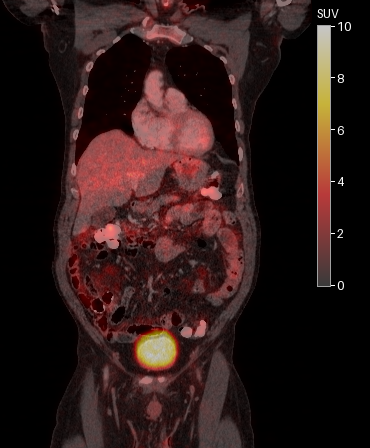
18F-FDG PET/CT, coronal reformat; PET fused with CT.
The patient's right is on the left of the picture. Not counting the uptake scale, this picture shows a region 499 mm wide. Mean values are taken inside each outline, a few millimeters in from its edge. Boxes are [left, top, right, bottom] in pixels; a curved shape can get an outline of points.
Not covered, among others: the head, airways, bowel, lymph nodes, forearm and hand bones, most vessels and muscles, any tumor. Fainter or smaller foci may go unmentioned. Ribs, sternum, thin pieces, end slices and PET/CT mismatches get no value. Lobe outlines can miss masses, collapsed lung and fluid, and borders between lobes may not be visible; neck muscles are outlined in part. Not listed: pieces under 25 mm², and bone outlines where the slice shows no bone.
The plane lies in the middle of the trunk.
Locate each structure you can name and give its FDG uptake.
[{"structure": "bladder", "location": "[138, 338, 174, 370]", "uptake": "peak above the display maximum of SUV 10"}, {"structure": "gallbladder", "location": "[90, 206, 114, 226]", "uptake": "mean SUV 1.1"}, {"structure": "liver", "location": "[72, 129, 184, 234]", "uptake": "mean SUV 2.2"}, {"structure": "lower lobe of the right lung", "location": "outline 106,125 118,127 112,127 94,135 81,151 76,162 77,136"}, {"structure": "middle lobe of the right lung", "location": "[79, 99, 135, 134]", "uptake": "mean SUV 0.4"}, {"structure": "upper lobe of the left lung", "location": "[166, 46, 237, 159]", "uptake": "mean SUV 0.3"}, {"structure": "upper lobe of the right lung", "location": "[85, 35, 149, 103]", "uptake": "mean SUV 0.3"}, {"structure": "pancreas", "location": "[146, 195, 178, 214]", "uptake": "mean SUV 1.1"}, {"structure": "stomach with its contents", "location": "[174, 157, 207, 190] and [136, 201, 146, 210]", "uptake": "mean SUV 2.1"}, {"structure": "heart muscle", "location": "[169, 109, 215, 155]", "uptake": "mean SUV 2.0"}, {"structure": "right atrium", "location": "[129, 98, 153, 145]", "uptake": "mean SUV 1.7"}, {"structure": "left ventricle", "location": "[182, 116, 209, 150]", "uptake": "mean SUV 2.3"}, {"structure": "right ventricle", "location": "[147, 100, 187, 150]", "uptake": "mean SUV 2.0"}, {"structure": "aorta", "location": "[144, 71, 161, 107]", "uptake": "mean SUV 2.0"}, {"structure": "right femoral artery", "location": "[104, 369, 107, 377]"}, {"structure": "portal or splenic vein", "location": "[131, 175, 138, 188]"}, {"structure": "pulmonary artery", "location": "[165, 88, 184, 101]", "uptake": "mean SUV 1.8"}, {"structure": "right pubic bone near the pubic tubercle", "location": "[141, 377, 150, 383]"}, {"structure": "right clavicle", "location": "[143, 17, 147, 26]"}, {"structure": "left humerus", "location": "[277, 0, 290, 6]"}, {"structure": "sternum", "location": "[146, 24, 184, 42]"}, {"structure": "right ribs", "location": "[113, 36, 120, 43] and [96, 49, 104, 54] and [86, 61, 92, 70] and [83, 86, 87, 94] and [77, 108, 82, 118] and [73, 130, 78, 139] and [71, 164, 75, 175] and [71, 188, 75, 191]"}, {"structure": "left ribs", "location": "[204, 46, 211, 50] and [219, 57, 225, 62] and [229, 74, 232, 83] and [232, 99, 235, 107] and [235, 121, 238, 131] and [238, 148, 241, 160] and [237, 183, 242, 193]"}]
On PET there is increased uptake at [135, 329, 176, 368], in or next to the bladder (peak above the display maximum of SUV 10).